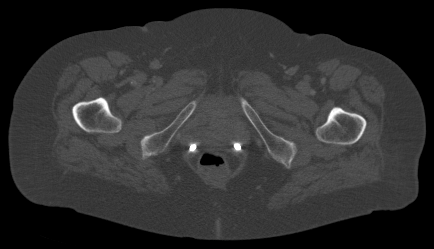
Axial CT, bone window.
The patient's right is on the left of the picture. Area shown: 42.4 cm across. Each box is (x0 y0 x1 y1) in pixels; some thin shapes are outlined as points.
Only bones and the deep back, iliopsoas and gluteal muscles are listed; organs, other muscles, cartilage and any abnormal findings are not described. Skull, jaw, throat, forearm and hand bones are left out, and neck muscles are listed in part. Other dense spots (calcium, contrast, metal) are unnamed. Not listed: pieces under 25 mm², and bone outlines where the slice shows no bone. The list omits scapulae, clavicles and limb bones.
Pelvis.
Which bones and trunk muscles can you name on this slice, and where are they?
Anatomy:
- Left hip bone: outline 240,99 247,101 271,133 293,142 296,152 290,166 286,167 269,154 262,138 243,113
- Right hip bone: outline 192,101 196,102 196,107 177,128 164,150 143,158 141,139 167,127
- Left gluteus maximus: (274 151 378 207)
- Right gluteus maximus: (60 139 165 192)